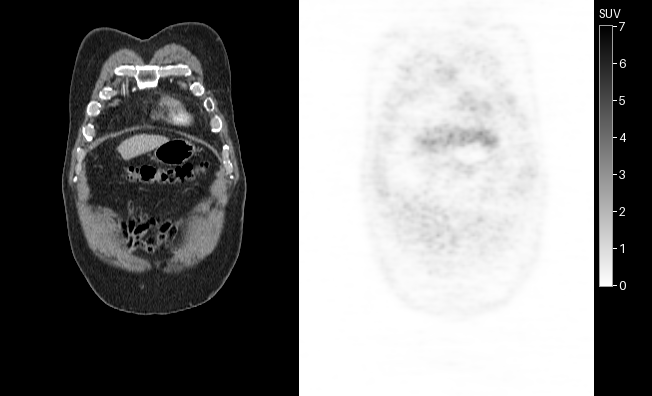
PET/CT with FDG, coronal slice; CT on the left, PET in inverted gray scale on the right.
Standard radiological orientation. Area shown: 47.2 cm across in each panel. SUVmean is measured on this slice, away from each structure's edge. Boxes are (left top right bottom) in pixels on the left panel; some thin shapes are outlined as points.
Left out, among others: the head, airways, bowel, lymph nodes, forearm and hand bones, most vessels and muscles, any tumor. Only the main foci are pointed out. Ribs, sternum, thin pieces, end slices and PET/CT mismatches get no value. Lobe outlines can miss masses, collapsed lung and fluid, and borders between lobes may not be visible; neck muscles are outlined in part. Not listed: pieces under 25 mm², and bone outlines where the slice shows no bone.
The plane lies in the front part of the trunk.
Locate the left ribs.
At (198 84 203 95) and (204 98 212 110).
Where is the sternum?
At (134 66 158 87).
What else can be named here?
Right ventricle: (162 98 191 125); SUVmean about 0.9
Liver: (117 135 167 160); SUVmean about 1.5
Stomach: (153 139 194 164); SUVmean about 0.5